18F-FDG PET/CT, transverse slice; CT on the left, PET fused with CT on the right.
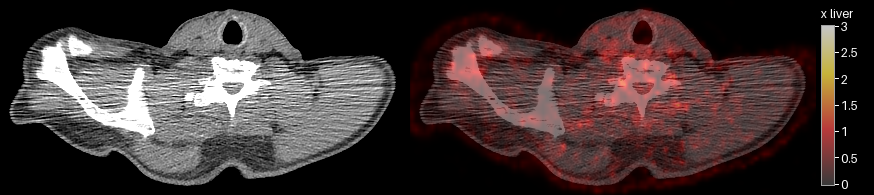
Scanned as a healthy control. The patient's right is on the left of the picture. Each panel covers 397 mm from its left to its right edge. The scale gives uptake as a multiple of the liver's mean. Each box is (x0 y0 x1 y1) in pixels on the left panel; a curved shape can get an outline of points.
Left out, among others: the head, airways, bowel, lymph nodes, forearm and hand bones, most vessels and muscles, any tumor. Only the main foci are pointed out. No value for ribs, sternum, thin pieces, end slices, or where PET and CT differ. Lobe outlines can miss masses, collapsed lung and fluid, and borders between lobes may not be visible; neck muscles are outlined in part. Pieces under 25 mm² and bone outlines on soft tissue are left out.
The slice passes through the lower neck.
The left thyroid lobe is at (247 37 256 48). Right thyroid lobe: (205 33 219 48). Left deep back muscles (part), (238 98 267 131), mean uptake 0.5 times the liver's. The right deep back muscles (part) are at (192 104 225 131), mean uptake 0.4 times the liver's. Right clavicle: (68 37 93 54). Right scapula outline 58,43 73,78 88,98 104,110 115,111 125,105 134,74 142,71 142,91 153,131 144,135 132,128 104,123 90,115 60,86 40,77 38,71 42,66 43,50: mean uptake 0.5 times the liver's. Vertebrae (parts of three levels) at (212 58 257 69) and outline 212,63 231,74 245,74 254,69 250,77 252,81 270,83 260,85 253,93 238,99 232,116 224,100 212,102 209,92 214,92 218,86 200,82 203,78 215,79 and (194 87 216 105). Right rib at (185 93 194 100).